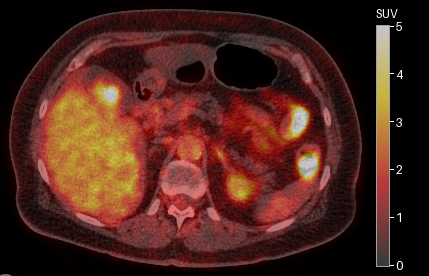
FDG PET/CT, axial slice; PET fused with CT.
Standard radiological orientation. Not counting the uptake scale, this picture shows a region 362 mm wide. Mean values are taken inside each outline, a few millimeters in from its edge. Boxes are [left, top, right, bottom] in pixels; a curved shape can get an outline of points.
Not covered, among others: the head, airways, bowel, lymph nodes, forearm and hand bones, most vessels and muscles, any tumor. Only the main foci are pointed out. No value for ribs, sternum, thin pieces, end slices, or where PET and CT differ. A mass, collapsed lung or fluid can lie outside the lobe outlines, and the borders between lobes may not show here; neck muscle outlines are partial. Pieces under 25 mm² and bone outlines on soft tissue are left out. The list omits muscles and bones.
Abdominal level.
Left adrenal gland: [215, 145, 234, 169]. The right adrenal gland is at [148, 145, 160, 157]. Gallbladder, [85, 65, 132, 112], SUVmean 1.2 away from the focus. The left kidney is at [225, 176, 249, 201], SUVmean 2.9. The liver is at [42, 67, 146, 220] and [145, 44, 214, 67], SUVmean 2.7. Pancreas, [147, 92, 224, 127] and outline 231,150 241,158 250,156 255,162 267,165 267,172 274,175 269,191 262,189 262,182 257,174 253,174 233,158, SUVmean 1.3. Spleen, [256, 172, 317, 221], SUVmean 1.6. Stomach [141, 42, 278, 92]: SUVmean 0.2. The aorta is at [176, 135, 204, 160], SUVmean 2.2. The inferior vena cava is at [153, 136, 170, 143]. Portal and splenic vein: [167, 105, 207, 123].
A focus of increased uptake lies in the gallbladder, at [102, 87, 116, 103]; peak above SUV 5, the top of the scale.
There is increased uptake outside the named organs at [292, 109, 307, 134] (peak above SUV 5, the top of the scale). Uptake is also increased at [299, 155, 317, 176] (peak above SUV 5, the top of the scale).